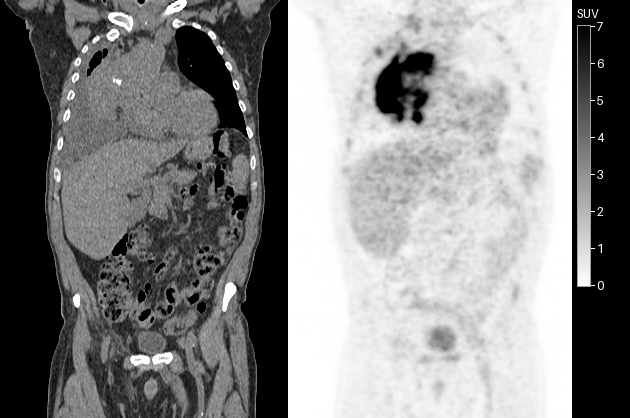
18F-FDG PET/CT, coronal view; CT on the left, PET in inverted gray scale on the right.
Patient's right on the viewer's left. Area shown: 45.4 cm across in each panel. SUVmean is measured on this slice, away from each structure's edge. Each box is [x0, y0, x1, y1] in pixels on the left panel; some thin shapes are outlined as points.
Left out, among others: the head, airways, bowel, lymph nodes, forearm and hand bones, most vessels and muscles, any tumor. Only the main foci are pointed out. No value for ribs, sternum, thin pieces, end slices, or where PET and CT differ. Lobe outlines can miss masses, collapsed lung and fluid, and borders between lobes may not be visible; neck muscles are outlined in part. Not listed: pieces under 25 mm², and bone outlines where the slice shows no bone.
The plane lies in the middle of the trunk.
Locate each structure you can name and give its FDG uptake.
On this slice:
Bladder: [138, 332, 165, 353]; SUV up to 3.7 here
Gallbladder: [127, 201, 145, 226]; mean SUV 0.7, well below the liver
Liver: [61, 139, 187, 260]; mean SUV 1.8
Lower lobe of the left lung: [218, 112, 246, 136]; mean SUV 0.5, well below the liver
Upper lobe of the left lung: [176, 26, 240, 119]; mean SUV 0.6, well below the liver
Pancreas: [149, 169, 196, 216]; mean SUV 1.5, below the liver
Spleen: [232, 154, 248, 185]; mean SUV 1.8, similar to the liver
Stomach with its contents: [183, 137, 213, 160]; mean SUV 1.8, similar to the liver
Heart muscle: outline 185,88 199,88 212,99 217,112 217,121 212,130 206,134 182,136 172,132 169,128 165,114 170,116 177,126 188,131 203,129 211,121 211,112 203,96 193,93 183,98 180,102 174,98 176,92; mean SUV 1.8, similar to the liver
Right atrium: [124, 97, 164, 138]; mean SUV 1.7, similar to the liver
Left ventricle: [166, 94, 210, 130]; mean SUV 1.9, similar to the liver
Right ventricle: [162, 116, 168, 128]
Aorta: [138, 45, 166, 110]; mean SUV 1.8, similar to the liver
Left external iliac or femoral artery: [188, 332, 197, 350]
Left femoral artery: [197, 360, 201, 368]
Right external iliac or femoral artery: [101, 337, 107, 361]
Left external iliac or femoral vein: [183, 341, 195, 368]; mean SUV 1.0, below the liver
Right femoral vein: [110, 351, 112, 355]
Portal or splenic vein: [124, 178, 156, 192]; mean SUV 1.6, similar to the liver
Pulmonary trunk: [160, 71, 178, 91]; mean SUV 1.5, below the liver
Left gluteus minimus: [230, 302, 232, 305]
Left iliopsoas muscle: [199, 298, 222, 366]; mean SUV 0.7
Right iliopsoas muscle: [82, 330, 89, 346]
Left iliac bone: [222, 283, 235, 310]; mean SUV 1.6
Left pubis: [153, 352, 171, 365]; mean SUV 1.9
Right pubic bone near the pubic tubercle: [130, 354, 148, 365]; mean SUV 1.7
Right iliac bone: [73, 294, 79, 306]
Left clavicle: [165, 0, 185, 14]; mean SUV 0.9
Right clavicle: [108, 13, 132, 31]; mean SUV 2.1
Right ribs: [107, 24, 118, 40] and [93, 37, 98, 42] and [82, 45, 87, 51] and [75, 58, 79, 66] and [72, 73, 78, 81] and [68, 90, 73, 98] and [63, 111, 68, 121] and [57, 139, 62, 149] and [54, 167, 59, 181]
Left ribs: [172, 19, 182, 27] and [192, 24, 200, 29] and [208, 32, 215, 38] and [216, 47, 222, 53] and [225, 62, 231, 70] and [233, 81, 238, 89] and [238, 101, 245, 111] and [247, 127, 251, 138] and [250, 156, 254, 168]
An area of increased uptake lies in the chest, right of the midline, next to the aorta and the right atrium, covering [85, 41, 146, 125]; peak above the display maximum of SUV 7. Focal uptake in the chest, right of the midline, next to a right rib, at [86, 47, 94, 57]: SUV up to 4.3 here.